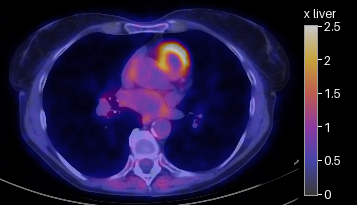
FDG PET/CT, axial slice; fused image.
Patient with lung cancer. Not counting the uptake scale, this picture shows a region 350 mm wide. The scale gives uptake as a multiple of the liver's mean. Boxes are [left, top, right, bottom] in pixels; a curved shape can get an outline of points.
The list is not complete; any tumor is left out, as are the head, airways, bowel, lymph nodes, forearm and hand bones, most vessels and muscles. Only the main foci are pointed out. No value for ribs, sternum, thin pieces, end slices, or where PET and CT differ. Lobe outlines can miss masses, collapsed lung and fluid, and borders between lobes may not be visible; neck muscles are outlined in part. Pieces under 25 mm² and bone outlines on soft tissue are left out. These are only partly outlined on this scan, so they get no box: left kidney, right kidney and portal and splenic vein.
Chest.
Lower lobe of the left lung, [165, 81, 250, 170], about 0.2 x liver. Lower lobe of the right lung [43, 100, 141, 176]: about 0.2 x liver. Middle lobe of the right lung, [43, 48, 124, 106], about 0.2 x liver. Upper lobe of the left lung [165, 31, 249, 106]: about 0.2 x liver. Upper lobe of the right lung at [66, 33, 151, 61]. Left atrium, [129, 91, 168, 114], about 0.8 x liver. The right atrium is at [122, 63, 128, 77]. The aorta is at [134, 59, 161, 88] and [151, 118, 170, 138], about 0.8 x liver. Right ventricular outflow tract where it becomes the main pulmonary artery, [159, 48, 184, 78], about 1.2 x liver. Left paraspinal muscles [153, 175, 188, 190]: about 0.9 x liver. The right paraspinal muscles are at [115, 177, 145, 191], about 0.8 x liver. Sternum: [124, 23, 167, 33]. The vertebrae (parts of two levels) are at outline 142,132 147,132 156,140 155,155 159,169 151,171 154,161 151,156 147,155 155,151 155,145 147,136 140,136 133,142 136,152 144,156 137,158 130,148 130,139 and [134, 161, 140, 171] and [135, 170, 159, 184]. Right ribs at [53, 43, 70, 59] and [39, 76, 46, 91] and [41, 111, 46, 131] and [58, 154, 86, 180] and [111, 156, 132, 179]. The left ribs are at [229, 46, 243, 61] and [248, 72, 255, 85] and [249, 99, 253, 116] and [220, 134, 244, 167] and outline 161,154 171,165 190,174 181,176 171,172 161,165 159,161.